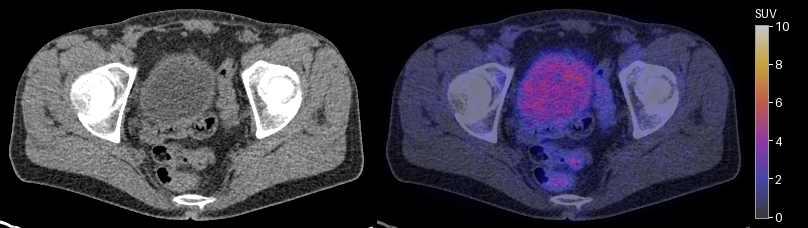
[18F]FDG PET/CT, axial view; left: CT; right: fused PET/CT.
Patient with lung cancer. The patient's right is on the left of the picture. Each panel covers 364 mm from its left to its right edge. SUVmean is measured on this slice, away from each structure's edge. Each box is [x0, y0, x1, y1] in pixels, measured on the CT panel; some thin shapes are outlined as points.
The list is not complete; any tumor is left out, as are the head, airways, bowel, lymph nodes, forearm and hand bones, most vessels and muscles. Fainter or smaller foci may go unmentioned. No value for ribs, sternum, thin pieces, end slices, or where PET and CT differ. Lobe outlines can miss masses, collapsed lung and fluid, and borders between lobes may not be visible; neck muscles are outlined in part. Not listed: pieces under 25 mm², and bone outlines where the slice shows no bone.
The slice passes through the pelvis.
| Structure | Location | Uptake |
|---|---|---|
| urinary bladder | [140, 56, 214, 118] | peak SUV 4.9 in this picture |
| left external iliac or femoral artery | [253, 44, 263, 54] | - |
| right external iliac or femoral artery | [110, 44, 123, 54] | - |
| left external iliac or femoral vein | [241, 50, 254, 66] | - |
| right external iliac or femoral vein | [121, 47, 134, 61] | - |
| left gluteus maximus | [227, 131, 343, 200] | SUVmean 0.6 |
| right gluteus maximus | outline 30,133 44,138 78,139 118,159 163,196 163,206 147,203 92,175 39,163 28,152 | SUVmean 0.5 |
| left gluteus medius | [306, 67, 346, 135] | SUVmean 0.6 |
| right gluteus medius | [22, 76, 57, 137] | SUVmean 0.7 |
| left gluteus minimus | outline 318,64 323,65 320,103 305,123 289,129 309,95 313,71 | SUVmean 0.7 |
| right gluteus minimus | outline 52,88 63,106 80,122 81,127 65,123 50,110 48,96 | SUVmean 0.7 |
| left iliopsoas | [259, 38, 308, 61] | SUVmean 0.8 |
| right iliopsoas | [67, 41, 112, 64] | SUVmean 0.8 |
| left ilium and acetabulum | [241, 61, 301, 138] | SUVmean 1.0 |
| right ilium and acetabulum | [79, 62, 137, 141] | SUVmean 1.0 |
| sacrum | [175, 195, 212, 206] | - |
| left femur | [271, 78, 293, 100] | - |
| right femur | [69, 71, 114, 115] | SUVmean 0.6 |
On PET there is increased uptake at [148, 83, 158, 93], [150, 80, 172, 109] and [186, 69, 207, 85], in or next to the urinary bladder (highest among them: peak SUV 4.9 in this picture).